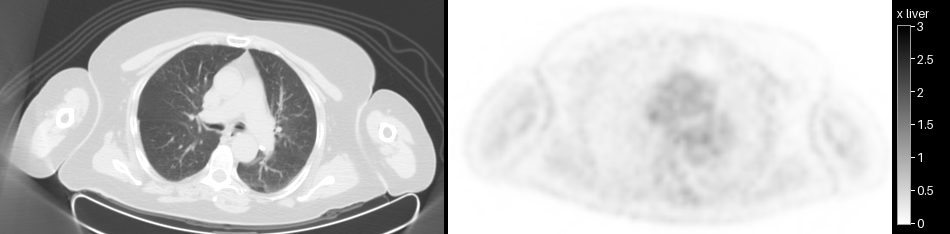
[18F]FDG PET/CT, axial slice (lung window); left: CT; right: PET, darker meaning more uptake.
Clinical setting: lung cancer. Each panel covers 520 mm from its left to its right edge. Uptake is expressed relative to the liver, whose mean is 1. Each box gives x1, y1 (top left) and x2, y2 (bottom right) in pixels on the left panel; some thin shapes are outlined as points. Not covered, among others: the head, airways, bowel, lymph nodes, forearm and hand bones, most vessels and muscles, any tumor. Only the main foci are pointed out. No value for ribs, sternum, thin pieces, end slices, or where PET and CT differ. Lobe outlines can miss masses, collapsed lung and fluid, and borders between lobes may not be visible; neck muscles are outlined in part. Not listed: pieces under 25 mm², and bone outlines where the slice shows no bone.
Thoracic level.
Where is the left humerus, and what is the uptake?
At x1=379 y1=123 x2=395 y2=141; about 0.2 x liver.
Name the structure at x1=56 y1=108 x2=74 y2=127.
Right humerus, about 0.3 x liver.
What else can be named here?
Right paraspinal muscles: x1=183 y1=185 x2=211 y2=198; about 0.4 x liver
Upper lobe of the right lung: x1=138 y1=44 x2=244 y2=129; about 0.2 x liver
Right ribs: x1=133 y1=77 x2=146 y2=99 and x1=131 y1=117 x2=136 y2=135 and x1=134 y1=144 x2=149 y2=174
Left ribs: x1=307 y1=83 x2=318 y2=103 and x1=316 y1=115 x2=324 y2=146 and outline 310,158 312,158 310,167 299,185 284,196 271,199 298,178 306,168 and x1=232 y1=169 x2=247 y2=190
Left paraspinal muscles: x1=219 y1=189 x2=245 y2=205; about 0.5 x liver
Lower lobe of the left lung: x1=236 y1=149 x2=307 y2=193; about 0.3 x liver
Upper lobe of the left lung: x1=249 y1=48 x2=316 y2=159; about 0.3 x liver
Pulmonary artery: outline 248,82 255,83 259,88 261,111 269,134 266,142 260,141 254,135 242,112 227,118 211,119 205,116 207,112 217,110 239,93; about 0.7 x liver
Sternum: x1=227 y1=36 x2=248 y2=46
Lower lobe of the right lung: x1=139 y1=119 x2=221 y2=180; about 0.3 x liver
Aorta: x1=231 y1=134 x2=257 y2=161 and x1=214 y1=70 x2=240 y2=95; about 0.7 x liver
Right scapula: x1=113 y1=160 x2=140 y2=183
Vertebrae (parts of two levels): x1=218 y1=147 x2=230 y2=155 and outline 216,151 226,153 231,159 229,177 239,185 242,192 238,193 231,187 215,188 198,181 208,175 212,155
Left scapula: x1=298 y1=176 x2=334 y2=200